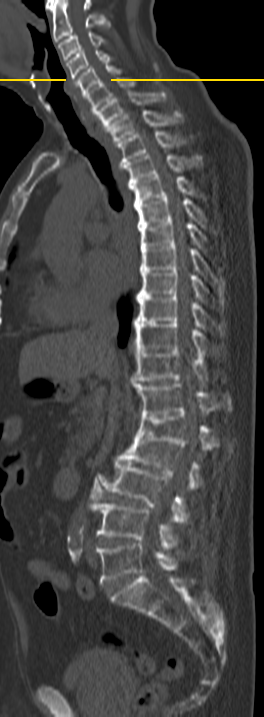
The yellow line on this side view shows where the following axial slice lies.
Level: C5.
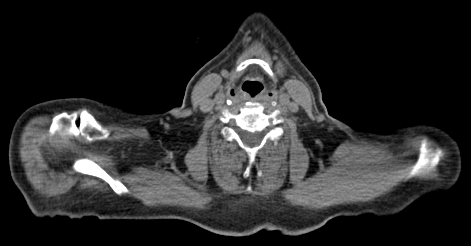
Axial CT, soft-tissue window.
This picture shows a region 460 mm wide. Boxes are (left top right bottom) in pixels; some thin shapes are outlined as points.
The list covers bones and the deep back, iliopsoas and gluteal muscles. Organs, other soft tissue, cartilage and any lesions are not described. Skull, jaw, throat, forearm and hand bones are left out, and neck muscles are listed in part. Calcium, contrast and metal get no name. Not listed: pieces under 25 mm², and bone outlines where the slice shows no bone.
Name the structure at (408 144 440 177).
Left scapula.
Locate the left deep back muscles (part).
At (259 149 281 183).
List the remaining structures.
Right scapula: (48 114 81 154) and outline 82,158 94,161 126,191 119,193 104,179 74,170 73,163
Part of C6: (246 128 281 164) and (222 126 242 147)
Right clavicle: (79 111 108 139)
Right deep back muscles (part): (213 150 238 183)
C5 vertebra: (220 106 282 130)